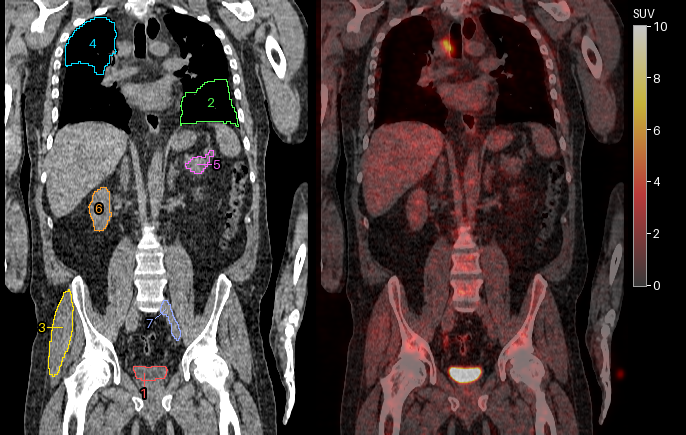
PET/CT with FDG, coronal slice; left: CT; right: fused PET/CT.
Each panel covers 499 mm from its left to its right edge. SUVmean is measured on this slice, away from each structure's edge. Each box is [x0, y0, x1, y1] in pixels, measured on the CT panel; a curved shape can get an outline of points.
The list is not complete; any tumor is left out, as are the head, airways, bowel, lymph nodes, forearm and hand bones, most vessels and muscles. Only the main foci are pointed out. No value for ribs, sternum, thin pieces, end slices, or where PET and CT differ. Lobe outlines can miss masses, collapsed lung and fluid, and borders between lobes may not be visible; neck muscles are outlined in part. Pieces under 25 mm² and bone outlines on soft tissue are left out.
The plane lies in the middle of the trunk.
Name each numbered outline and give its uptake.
1: bladder, peak above the display maximum of SUV 10
2: lower lobe of the left lung, mean SUV 0.2
3: right gluteus medius, mean SUV 1.3
4: upper lobe of the right lung, mean SUV 0.4
5: pancreas, mean SUV 1.1
6: right kidney, mean SUV 1.7
7: left iliac vein, mean SUV 1.1
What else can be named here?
Left adrenal: [167, 161, 178, 188]
Right adrenal: [118, 154, 128, 188]
Left kidney: [192, 187, 203, 200]
Liver: [46, 122, 126, 216]; mean SUV 1.6
Lower lobe of the right lung: [58, 62, 130, 132] and [113, 90, 117, 91]; mean SUV 0.3
Middle lobe of the right lung: [94, 75, 114, 93]
Upper lobe of the left lung: [164, 13, 227, 91]; mean SUV 0.3
Spleen: [213, 124, 240, 155]; mean SUV 1.0
Stomach with its contents: [169, 129, 195, 151]; mean SUV 1.6
Left atrium: [129, 82, 168, 108]; mean SUV 1.5
Aorta: [147, 146, 162, 218] and [149, 43, 168, 55]; mean SUV 1.5
Right iliac vein: [126, 304, 135, 331]; mean SUV 1.1
Portal or splenic vein: [183, 156, 192, 162]
Pulmonary artery: [110, 67, 134, 80] and [163, 58, 180, 70]; mean SUV 1.1
Left gluteus medius: [226, 292, 248, 361]; mean SUV 0.7
Left gluteus minimus: [218, 311, 235, 365]; mean SUV 0.8
Right gluteus minimus: [65, 311, 84, 368]; mean SUV 1.3
Left iliopsoas muscle: [165, 242, 215, 342]; mean SUV 0.9
Right iliopsoas muscle: [86, 238, 133, 338]; mean SUV 0.9
Left iliac bone and acetabulum: outline 219,274 223,274 228,279 229,291 215,324 215,336 213,338 215,339 215,348 217,349 215,353 217,355 202,355 196,361 191,361 187,367 189,378 185,380 182,370 183,354 188,345 200,335 213,312 214,300 216,299 216,281; mean SUV 1.9
Left pubis: [162, 394, 171, 411]; mean SUV 1.7
Right iliac bone and acetabulum: outline 76,276 81,277 83,305 89,320 95,326 95,329 106,337 114,349 119,369 118,383 113,380 111,368 108,370 103,363 85,361 84,359 86,337 80,313 73,299 71,284; mean SUV 2.0
Right ischiopubic ramus: [132, 397, 142, 410]
Sacrum: [139, 306, 158, 312]
Left femur: [194, 354, 239, 434]; mean SUV 0.8
Right femur: [62, 358, 109, 434]; mean SUV 1.1
Left humerus: [266, 36, 285, 78]; mean SUV 0.9
Right humerus: [4, 84, 10, 110]
Left scapula: [222, 0, 252, 21]; mean SUV 0.9
Right scapula: outline 33,0 40,0 47,7 57,7 64,4 61,8 48,15 43,22 40,33 31,31 31,24 39,16 40,10 38,4; mean SUV 1.1
Vertebrae (parts of six levels): [129, 0, 138, 1] and [130, 2, 147, 14] and [139, 15, 142, 18] and [138, 227, 159, 246] and [135, 253, 164, 273] and [134, 279, 166, 299]; mean SUV 2.6
Right ribs: [96, 7, 106, 14] and [74, 19, 83, 25] and [60, 34, 67, 42] and [55, 47, 62, 55] and [53, 60, 59, 68] and [52, 75, 57, 83] and [52, 88, 57, 96] and [52, 109, 57, 121] and [47, 135, 51, 147] and [41, 172, 45, 181] and [48, 217, 51, 226]
Left ribs: [173, 6, 185, 12] and [197, 15, 209, 21] and [214, 30, 223, 38] and [224, 45, 231, 53] and [230, 60, 235, 68] and [233, 75, 238, 83] and [235, 90, 240, 98] and [238, 109, 243, 121] and [244, 137, 248, 149] and [250, 172, 253, 181]
A focus of increased uptake lies in the chest, right of the midline, at [124, 37, 139, 57]; SUV up to 6.7 here.